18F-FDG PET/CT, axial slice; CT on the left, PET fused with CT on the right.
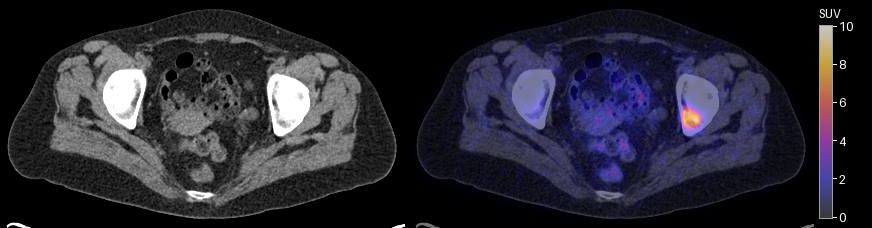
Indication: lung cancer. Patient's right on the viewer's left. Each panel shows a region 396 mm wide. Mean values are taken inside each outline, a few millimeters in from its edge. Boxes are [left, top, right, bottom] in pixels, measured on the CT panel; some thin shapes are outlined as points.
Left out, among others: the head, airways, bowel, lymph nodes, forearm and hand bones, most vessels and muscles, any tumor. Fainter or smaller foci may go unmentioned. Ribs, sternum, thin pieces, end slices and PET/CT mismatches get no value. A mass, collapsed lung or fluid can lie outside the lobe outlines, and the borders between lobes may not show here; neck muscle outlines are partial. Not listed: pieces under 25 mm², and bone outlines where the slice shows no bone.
The slice passes through the pelvis.
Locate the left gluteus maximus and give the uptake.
Outline 340,138 351,141 351,150 347,159 337,164 289,174 250,193 229,193 238,181 278,158; SUVmean about 0.6.
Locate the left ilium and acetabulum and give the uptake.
At [266, 74, 308, 134]; SUVmean about 0.8 outside the focus.
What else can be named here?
Left external iliac or femoral artery: [277, 57, 285, 65]
Right ilium and acetabulum: [103, 69, 145, 128]; SUVmean about 1.2
Left gluteus medius: [311, 95, 353, 142]; SUVmean about 0.8
Right external iliac or femoral artery: [135, 52, 142, 59]
Right gluteus medius: [55, 74, 85, 123]; SUVmean about 0.8
Left gluteus minimus: outline 329,84 336,86 336,96 330,107 310,130 297,133 322,99; SUVmean about 0.8
Right gluteus minimus: [83, 77, 111, 120]; SUVmean about 0.7
Left iliopsoas: [281, 57, 322, 77]; SUVmean about 0.8
Right iliopsoas: [100, 44, 139, 68]; SUVmean about 0.8
Right gluteus maximus: outline 61,124 93,132 147,161 173,186 173,196 158,193 105,160 61,150 54,142 55,132; SUVmean about 0.6
Coccyx or lowest sacrum: [188, 191, 211, 199]
Left external iliac or femoral vein: [268, 63, 276, 71]
Right external iliac or femoral vein: [141, 57, 150, 67]
Focal uptake in the left hip bone, at [272, 107, 292, 129]: peak SUV 8.6 in this picture.